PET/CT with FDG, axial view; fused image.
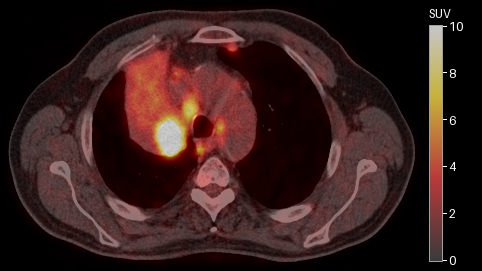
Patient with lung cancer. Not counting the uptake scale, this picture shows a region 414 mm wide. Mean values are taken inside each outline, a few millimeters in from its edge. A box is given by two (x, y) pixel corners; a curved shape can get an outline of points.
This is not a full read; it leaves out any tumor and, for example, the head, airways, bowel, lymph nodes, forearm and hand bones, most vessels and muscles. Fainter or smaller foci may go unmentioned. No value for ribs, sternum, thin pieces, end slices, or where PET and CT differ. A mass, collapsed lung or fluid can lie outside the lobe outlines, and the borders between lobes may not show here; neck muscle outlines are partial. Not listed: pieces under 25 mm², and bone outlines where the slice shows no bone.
Thoracic level.
Left lower lobe (237, 167)-(307, 208): SUVmean 0.6. Right lower lobe, (93, 135)-(181, 206), SUVmean 0.6. Left upper lobe, (220, 43)-(330, 192), SUVmean 0.5. Right upper lobe, (93, 75)-(123, 137) and (162, 143)-(196, 185), SUVmean 0.7. The aorta is at (193, 66)-(255, 159), SUVmean 1.9 away from the focus. Left deep back muscles, (219, 207)-(252, 234), SUVmean 0.7. Right deep back muscles, (174, 206)-(209, 233), SUVmean 0.8. Left scapula outline (363, 159) (371, 160) (376, 168) (360, 177) (354, 197) (329, 225) (328, 239) (306, 246) (307, 236) (323, 227) (353, 194) (357, 166): SUVmean 1.1. The right scapula is at outline (56, 161) (67, 164) (77, 203) (117, 242) (116, 245) (101, 242) (97, 227) (75, 204) (67, 180) (50, 170) (51, 164), SUVmean 0.8. Sternum: (193, 26)-(240, 42). The vertebra is at (195, 157)-(228, 187) and (192, 189)-(233, 219), SUVmean 1.7. Right ribs at (119, 39)-(152, 66) and (82, 115)-(92, 162) and (108, 198)-(147, 220). Left ribs: outline (284, 43) (312, 70) (321, 84) (322, 94) (310, 75) (286, 52) (283, 46) and (327, 143)-(339, 177) and (270, 206)-(310, 222).
An area of increased uptake lies in the chest, right of the midline, next to the right upper lobe, covering (128, 52)-(201, 160); peak above SUV 10, the top of the scale. A focus of increased uptake lies in the chest, near the midline, next to the right upper lobe, at (194, 141)-(210, 157); peak SUV 7.1 in this picture. There is a focus of increased uptake at the edge of the aorta (peak SUV 6.6 in this picture), at (211, 119)-(224, 136). Focal uptake in the chest, left of the midline, next to the left upper lobe and the sternum, at (227, 44)-(236, 51): peak SUV 4.4 in this picture.